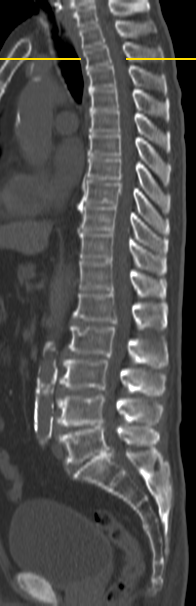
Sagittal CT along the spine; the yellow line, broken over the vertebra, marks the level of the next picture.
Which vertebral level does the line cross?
The slice is at T3.
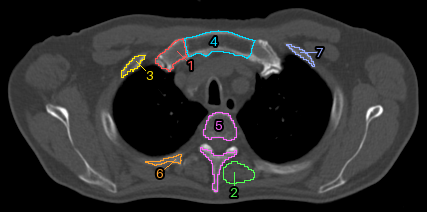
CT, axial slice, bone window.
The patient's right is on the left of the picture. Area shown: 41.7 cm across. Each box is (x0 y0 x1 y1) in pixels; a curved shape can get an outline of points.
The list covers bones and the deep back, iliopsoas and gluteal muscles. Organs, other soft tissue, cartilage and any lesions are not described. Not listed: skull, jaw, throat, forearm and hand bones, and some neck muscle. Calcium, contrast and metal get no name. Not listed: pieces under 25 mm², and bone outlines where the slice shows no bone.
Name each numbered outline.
1: right 1st rib
2: left deep back muscles
3: right 2nd rib
4: sternum
5: T3 vertebra
6: right 4th rib
7: left 2nd rib
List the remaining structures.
Part of T4: (200 144 211 149) and (226 146 236 151) and (185 157 196 162)
Left 1st rib: (251 40 280 74)
Left 3rd rib: (331 89 342 129)
Left 4th rib: (257 163 308 172)
Right 3rd rib: (103 112 116 143)
Left scapula: outline 378,104 383,109 382,113 369,122 361,148 343,171 344,182 320,192 319,188 334,179 358,149 365,131 366,111 370,106
Right scapula: outline 48,104 67,110 73,143 94,169 115,184 115,191 79,176 85,170 84,164 72,148 64,124 48,113
Right deep back muscles: (178 160 210 182)